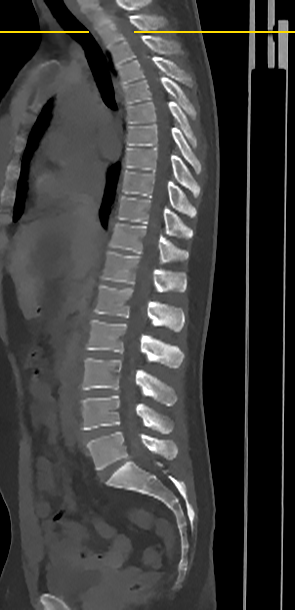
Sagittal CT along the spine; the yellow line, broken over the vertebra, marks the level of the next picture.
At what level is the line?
The line crosses the T2 vertebral body.
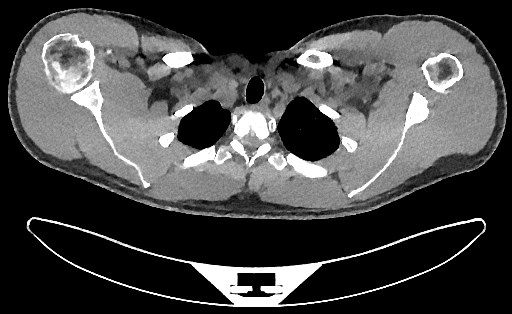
Axial CT, soft-tissue window.
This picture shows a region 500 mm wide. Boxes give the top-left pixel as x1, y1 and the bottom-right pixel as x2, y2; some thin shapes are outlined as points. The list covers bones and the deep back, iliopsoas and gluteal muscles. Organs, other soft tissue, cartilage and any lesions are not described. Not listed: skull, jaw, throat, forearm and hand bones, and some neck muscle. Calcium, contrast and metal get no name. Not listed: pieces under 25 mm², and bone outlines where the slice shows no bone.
T2 at x1=235 y1=114 x2=269 y2=139. The part of T3 is at x1=215 y1=149 x2=232 y2=163 and x1=267 y1=154 x2=284 y2=168 and x1=230 y1=140 x2=241 y2=151 and x1=258 y1=144 x2=269 y2=151. Left rib 1 at x1=320 y1=105 x2=339 y2=117. Left rib 2: x1=343 y1=138 x2=357 y2=151 and x1=269 y1=120 x2=275 y2=130. The left rib 3 is at x1=283 y1=154 x2=328 y2=177. Right rib 1: x1=175 y1=105 x2=191 y2=115. Right rib 2: x1=158 y1=133 x2=173 y2=146 and x1=232 y1=115 x2=236 y2=122. Right rib 3: x1=183 y1=147 x2=215 y2=166. The left clavicle is at x1=292 y1=49 x2=331 y2=68. Right clavicle: x1=166 y1=51 x2=197 y2=65. Left humerus at x1=424 y1=52 x2=463 y2=91. The right humerus is at x1=43 y1=34 x2=94 y2=91. Left scapula: outline 418,97 426,101 426,120 406,132 397,156 383,173 351,197 351,192 377,177 390,162 401,143 411,104. Right scapula at outline 92,80 99,81 101,121 114,151 139,170 147,185 143,184 132,165 115,155 94,116 72,99 73,92. Left paraspinal muscles at x1=252 y1=161 x2=285 y2=192. Right paraspinal muscles: x1=211 y1=158 x2=243 y2=188.